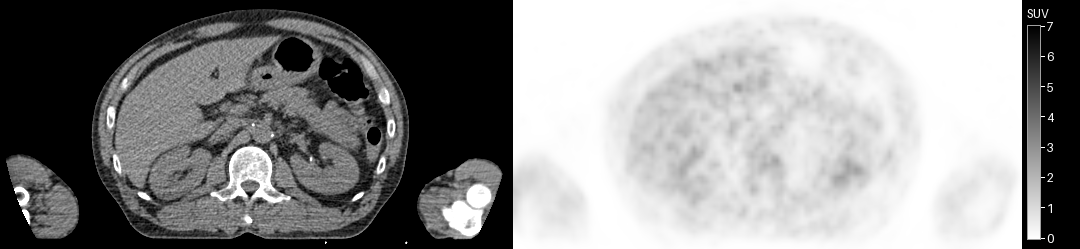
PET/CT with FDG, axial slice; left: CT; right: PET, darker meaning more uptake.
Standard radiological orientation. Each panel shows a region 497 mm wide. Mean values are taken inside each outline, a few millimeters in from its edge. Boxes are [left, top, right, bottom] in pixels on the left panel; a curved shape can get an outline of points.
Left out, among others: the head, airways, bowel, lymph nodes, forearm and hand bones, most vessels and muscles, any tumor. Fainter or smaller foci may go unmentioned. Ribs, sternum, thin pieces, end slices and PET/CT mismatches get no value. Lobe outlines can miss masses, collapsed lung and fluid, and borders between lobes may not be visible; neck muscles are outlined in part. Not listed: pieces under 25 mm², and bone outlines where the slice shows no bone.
Abdominal level.
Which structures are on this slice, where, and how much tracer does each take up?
The left kidney is at [291, 143, 359, 192], mean SUV 1.5, similar to the liver. The right kidney is at [149, 146, 210, 199], mean SUV 1.6, similar to the liver. Liver, [115, 36, 277, 186], mean SUV 1.4. Pancreas [260, 86, 311, 114]: mean SUV 1.2, similar to the liver. Stomach with its contents [249, 36, 320, 89]: mean SUV 0.5, well below the liver. The aorta is at [251, 123, 273, 142], mean SUV 1.3, similar to the liver. The IVC is at [218, 120, 239, 134]. The portal or splenic vein is at [231, 104, 248, 114] and [283, 107, 294, 115]. The left paraspinal muscles are at [255, 200, 336, 231], mean SUV 0.8. Right paraspinal muscles [164, 198, 242, 231]: mean SUV 0.8. Left psoas muscle [275, 158, 294, 186]: mean SUV 0.5. The right psoas muscle is at [208, 155, 223, 183], mean SUV 0.6. Left humerus: [443, 207, 453, 220]. Vertebra, [211, 147, 290, 202], mean SUV 1.5. Right ribs: [107, 107, 114, 126] and [114, 155, 120, 171] and [138, 192, 148, 199]. Left ribs: [380, 89, 388, 102] and [388, 120, 394, 135] and [377, 158, 384, 172] and [354, 192, 362, 200].